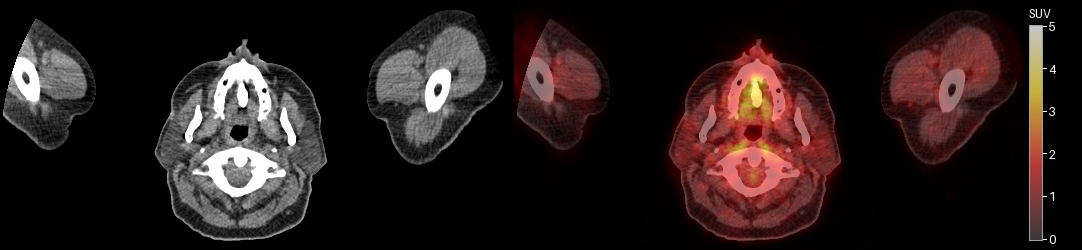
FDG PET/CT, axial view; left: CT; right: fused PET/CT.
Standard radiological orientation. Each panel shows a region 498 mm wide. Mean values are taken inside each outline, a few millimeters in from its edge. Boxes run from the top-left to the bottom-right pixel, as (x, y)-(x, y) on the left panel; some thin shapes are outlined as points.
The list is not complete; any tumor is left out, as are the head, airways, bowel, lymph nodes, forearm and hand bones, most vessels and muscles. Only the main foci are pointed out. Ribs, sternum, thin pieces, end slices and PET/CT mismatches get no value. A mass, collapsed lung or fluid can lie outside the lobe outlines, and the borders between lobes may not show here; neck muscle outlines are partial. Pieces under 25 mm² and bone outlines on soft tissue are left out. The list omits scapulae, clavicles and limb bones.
Level of the upper cervical spine.
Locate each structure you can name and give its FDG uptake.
On this slice:
Cervical vertebrae (parts of two levels): outline (236, 148) (246, 149) (247, 151) (251, 151) (255, 152) (256, 154) (263, 155) (265, 159) (269, 160) (270, 162) (275, 163) (278, 166) (278, 168) (281, 169) (284, 172) (283, 176) (267, 177) (261, 183) (260, 187) (255, 188) (254, 190) (249, 191) (248, 193) (239, 194) (238, 196) (232, 196) (231, 194) (222, 190) (219, 187) (218, 183) (208, 173) (206, 174) (193, 173) (195, 171) (198, 171) (199, 172) (205, 172) (206, 174) (209, 171) (209, 166) (204, 164) (204, 163) (212, 155) (218, 154) (219, 152) (229, 151) (230, 149) (235, 149) and (235, 155)-(244, 165); SUVmean about 1.5
Focal uptake at the level of the upper neck, over 4 cm in front of the spine, near the midline, at (225, 76)-(254, 117): peak SUV 3.9 in this picture.